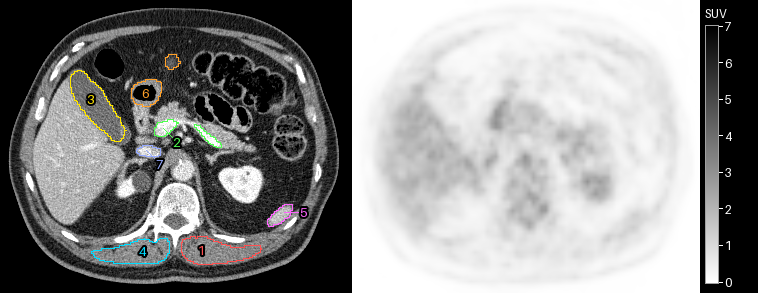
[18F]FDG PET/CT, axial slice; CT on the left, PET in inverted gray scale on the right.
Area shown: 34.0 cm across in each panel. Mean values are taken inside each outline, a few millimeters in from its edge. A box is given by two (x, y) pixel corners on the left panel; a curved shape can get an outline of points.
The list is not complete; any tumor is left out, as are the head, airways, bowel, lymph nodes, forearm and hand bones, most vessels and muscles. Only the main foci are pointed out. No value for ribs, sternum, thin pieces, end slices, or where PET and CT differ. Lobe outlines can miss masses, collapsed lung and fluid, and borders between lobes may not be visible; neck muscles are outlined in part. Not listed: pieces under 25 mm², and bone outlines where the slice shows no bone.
Abdominal level.
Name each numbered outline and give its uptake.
1: left deep back muscles, SUVmean 0.7
2: portal and splenic vein
3: gallbladder, SUVmean 0.7
4: right deep back muscles, SUVmean 0.5
5: spleen
6: stomach, SUVmean 0.8
7: inferior vena cava
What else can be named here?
Left adrenal gland: (205, 151)-(229, 164)
Right adrenal gland: (124, 157)-(147, 170)
Left kidney: (219, 167)-(261, 203); SUVmean 2.1
Right kidney: (117, 179)-(135, 196)
Liver: (33, 70)-(124, 224); SUVmean 1.8
Pancreas: outline (174, 101) (179, 107) (186, 108) (191, 117) (230, 131) (239, 141) (257, 148) (257, 152) (225, 149) (200, 124) (177, 124) (179, 122) (173, 118) (156, 123) (154, 117) (161, 107); SUVmean 1.8
Aorta: (171, 161)-(193, 180); SUVmean 1.7
Vertebra: (150, 184)-(198, 244); SUVmean 1.9
Right ribs: (36, 101)-(43, 120) and (27, 173)-(32, 190) and (117, 215)-(153, 241) and (62, 231)-(78, 241)
Left ribs: (314, 165)-(320, 181) and (284, 218)-(295, 229) and (212, 233)-(243, 241)